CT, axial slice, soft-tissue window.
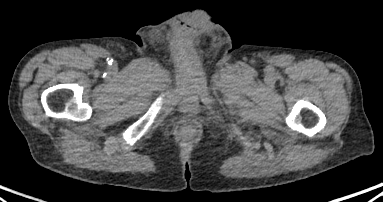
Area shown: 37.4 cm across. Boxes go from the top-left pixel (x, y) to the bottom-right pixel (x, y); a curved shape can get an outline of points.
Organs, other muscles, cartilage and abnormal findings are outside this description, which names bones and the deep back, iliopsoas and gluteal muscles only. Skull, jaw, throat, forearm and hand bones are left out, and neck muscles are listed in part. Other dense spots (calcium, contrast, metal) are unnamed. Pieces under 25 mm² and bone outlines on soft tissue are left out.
Pelvis.
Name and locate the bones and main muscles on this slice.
The right inferior pubic (ischiopubic) ramus and ischium are at outline (161, 95) (163, 101) (148, 128) (131, 145) (127, 144) (123, 137) (125, 130) (141, 118). Left femur at (285, 100) to (325, 135). The right femur is at (41, 83) to (90, 120). Left gluteus maximus: (223, 146) to (326, 177). The right gluteus maximus is at (56, 131) to (152, 171).